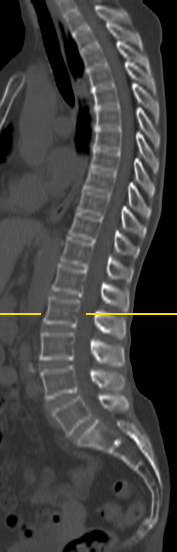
Sagittal CT along the spine; the yellow line, broken over the vertebra, marks the level of the next picture.
The slice is at L2.
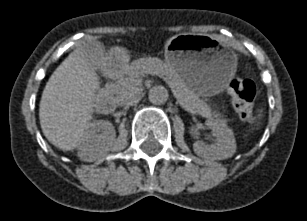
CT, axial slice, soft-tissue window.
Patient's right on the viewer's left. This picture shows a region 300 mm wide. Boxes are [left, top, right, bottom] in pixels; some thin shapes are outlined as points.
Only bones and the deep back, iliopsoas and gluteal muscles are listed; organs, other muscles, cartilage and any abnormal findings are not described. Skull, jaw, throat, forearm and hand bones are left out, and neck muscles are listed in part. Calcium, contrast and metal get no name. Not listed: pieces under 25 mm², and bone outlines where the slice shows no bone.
| Structure | Location |
|---|---|
| L2 vertebra | outline 150,106 166,114 170,147 189,161 159,158 155,160 151,173 144,158 111,156 124,153 130,147 134,114 |
| left 9th rib | [264, 71, 269, 81] |
| left 10th rib | [268, 96, 273, 107] |
| left 11th rib | [261, 128, 269, 144] |
| right 9th rib | [36, 69, 43, 78] |
| right 10th rib | [30, 94, 35, 107] |
| right 11th rib | [37, 131, 46, 150] |
| left deep back muscles | [157, 162, 221, 192] |
| right deep back muscles | [79, 163, 147, 193] |
| left psoas | [174, 117, 184, 147] |
| right psoas | [116, 123, 126, 145] |